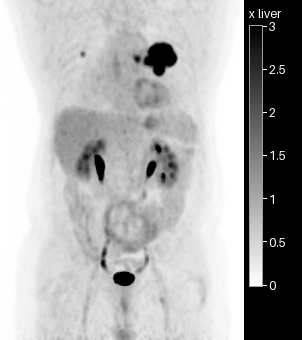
FDG PET of the trunk, maximum intensity projection, seen from the front, shoulders to thighs, in inverted gray scale.
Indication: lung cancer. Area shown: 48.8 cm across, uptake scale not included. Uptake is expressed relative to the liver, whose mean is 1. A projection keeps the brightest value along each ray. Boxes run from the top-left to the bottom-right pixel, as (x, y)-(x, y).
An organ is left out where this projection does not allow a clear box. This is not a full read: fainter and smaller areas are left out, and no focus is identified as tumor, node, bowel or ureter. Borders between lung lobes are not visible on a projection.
Organs that stand out:
- Liver: (52, 107)-(147, 175); projected value about 1.1 x the liver's mean
- Spleen: (145, 107)-(197, 150); projected value about 0.8 x the liver's mean
- Right kidney: (70, 129)-(110, 180); peak over 3 x liver, where the scale ends
- Left kidney: (144, 134)-(183, 190); peak over 3 x liver, where the scale ends
- Urinary bladder: (111, 269)-(136, 288); peak over 3 x liver, where the scale ends
An area of increased uptake lies in the left lung field, in or next to the left lower lobe, covering (142, 43)-(177, 77); peak over 3 x liver, where the scale ends. A focus of increased uptake lies over the pulmonary artery, at (132, 54)-(141, 65); peak over 3 x liver, where the scale ends.
Further areas of uptake project over the abdomen or pelvis at (100, 259)-(106, 268) and (101, 249)-(106, 258); brightest of these: peak over 3 x liver, where the scale ends.